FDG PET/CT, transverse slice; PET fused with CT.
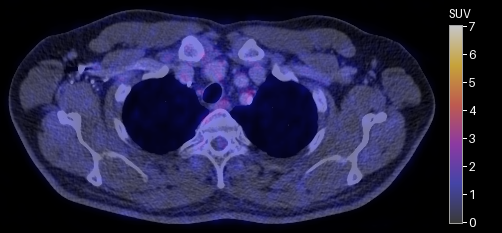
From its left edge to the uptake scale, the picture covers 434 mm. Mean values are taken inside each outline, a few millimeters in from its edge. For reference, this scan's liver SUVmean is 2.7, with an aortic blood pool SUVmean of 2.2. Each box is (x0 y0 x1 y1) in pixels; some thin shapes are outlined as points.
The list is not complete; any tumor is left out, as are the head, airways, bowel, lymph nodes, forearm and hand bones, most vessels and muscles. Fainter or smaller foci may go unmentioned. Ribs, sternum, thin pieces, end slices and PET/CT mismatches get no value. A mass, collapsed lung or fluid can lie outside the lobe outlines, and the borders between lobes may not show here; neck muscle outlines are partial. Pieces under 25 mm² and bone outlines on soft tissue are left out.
Thoracic level.
Left upper lobe (231 76 315 156): SUVmean 0.6, well below the liver. Right upper lobe, (123 76 207 152), SUVmean 0.5, well below the liver. Left deep back muscles (226 157 259 186): SUVmean 0.8. Right deep back muscles (177 157 213 185): SUVmean 0.8. The left clavicle is at (238 39 264 60), SUVmean 1.2. Right clavicle, (177 36 203 60), SUVmean 1.5. The left scapula is at outline 377,112 386,116 370,128 368,141 357,156 357,166 362,174 356,182 345,184 350,169 347,162 342,165 342,162 327,160 314,168 313,165 328,155 346,158 362,138 362,118, SUVmean 0.9. Right scapula, outline 59,111 79,114 81,136 97,153 107,152 106,149 116,152 133,166 120,157 107,158 104,154 98,165 101,181 92,183 87,177 93,167 92,156 79,141 74,128 59,120, SUVmean 1.0. The vertebrae (parts of two levels) are at (200 109 236 129) and outline 220,132 235,132 236,142 248,153 234,154 225,161 221,188 217,185 216,166 205,154 200,152 182,157 189,147 205,139 205,133, SUVmean 1.2. Right ribs: (142 67 167 79) and (115 86 130 102) and (115 120 127 142) and (180 130 200 151). Left ribs: (272 67 295 80) and (313 92 325 111) and (237 128 249 143) and (308 130 322 154).